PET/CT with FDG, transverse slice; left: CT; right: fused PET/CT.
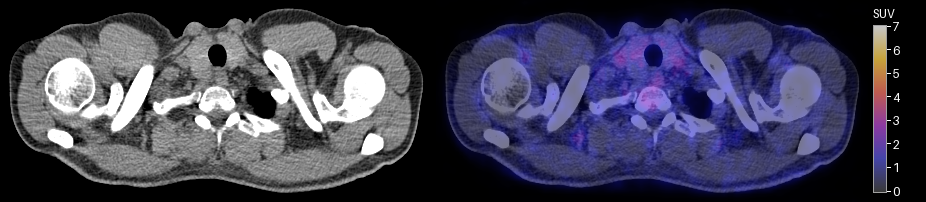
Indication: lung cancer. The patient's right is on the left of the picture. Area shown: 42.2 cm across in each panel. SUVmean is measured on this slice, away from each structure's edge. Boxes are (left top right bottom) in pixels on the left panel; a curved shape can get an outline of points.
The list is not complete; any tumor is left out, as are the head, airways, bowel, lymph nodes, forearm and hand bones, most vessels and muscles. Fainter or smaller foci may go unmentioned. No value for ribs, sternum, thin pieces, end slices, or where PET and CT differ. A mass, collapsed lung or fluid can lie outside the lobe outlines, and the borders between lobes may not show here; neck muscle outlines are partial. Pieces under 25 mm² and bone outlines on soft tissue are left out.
Lower neck and top of the chest.
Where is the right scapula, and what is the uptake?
At (76 86 122 120) and (48 129 72 147); mean SUV 0.8.
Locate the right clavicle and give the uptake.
Outline 149,64 153,66 153,73 138,108 122,127 110,130 109,121 119,111 140,70; mean SUV 0.7.
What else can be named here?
Upper lobe of the left lung: (249 91 273 116)
Right lobe of the thyroid: (187 38 213 76); mean SUV 1.7
Left scapula: (314 92 374 126) and (362 134 382 154); mean SUV 0.8
Left humerus: (343 65 385 107); mean SUV 0.6
Left ribs: (271 89 287 102) and (245 114 279 131)
Left clavicle: outline 266,50 272,50 284,59 298,96 321,124 322,130 317,131 306,122 292,90 265,61 263,53; mean SUV 0.6
Left lobe of the thyroid: (218 36 244 69); mean SUV 1.7
Left paraspinal muscles: (225 129 256 159); mean SUV 0.8
Right rib: outline 194,94 198,95 196,99 169,108 165,113 158,113 154,108 155,103 162,103 175,98 179,100
Right paraspinal muscles: (180 128 213 156); mean SUV 0.8
Vertebrae (parts of two levels): (198 86 234 110) and (228 112 239 122) and (195 117 214 130) and (238 120 257 136) and (225 122 234 125) and (217 128 225 142); mean SUV 1.9
Right humerus: (45 58 94 114); mean SUV 0.5